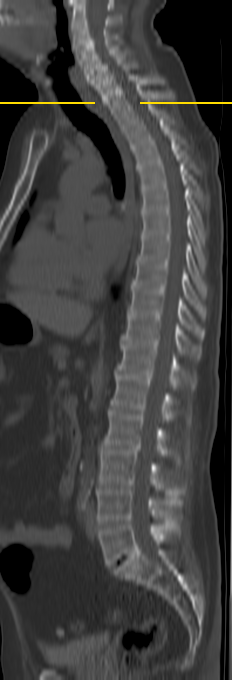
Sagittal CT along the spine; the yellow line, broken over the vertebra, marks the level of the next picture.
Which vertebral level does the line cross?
The line runs through the body of T1.
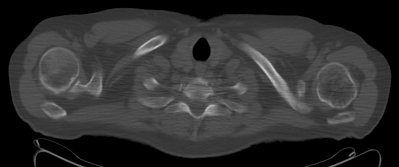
CT, axial slice, bone window.
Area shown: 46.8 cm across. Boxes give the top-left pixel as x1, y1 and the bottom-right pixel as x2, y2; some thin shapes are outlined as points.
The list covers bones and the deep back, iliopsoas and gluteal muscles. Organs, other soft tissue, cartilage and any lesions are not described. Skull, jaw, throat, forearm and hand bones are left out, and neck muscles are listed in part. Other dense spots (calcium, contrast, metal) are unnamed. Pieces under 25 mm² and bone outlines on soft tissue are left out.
The T1 vertebra is at x1=183 y1=80 x2=212 y2=98 and x1=188 y1=110 x2=206 y2=120. Part of T2 at x1=204 y1=104 x2=230 y2=116 and x1=164 y1=102 x2=189 y2=113. Left 1st rib: x1=232 y1=82 x2=246 y2=94. The left 2nd rib is at x1=217 y1=97 x2=244 y2=111. Right 1st rib at x1=144 y1=76 x2=159 y2=89. The right 2nd rib is at x1=138 y1=96 x2=178 y2=106. Left clavicle: outline 248,47 263,56 298,97 312,104 310,111 301,113 289,105 248,51. The right clavicle is at x1=133 y1=37 x2=164 y2=58. The left humerus is at x1=316 y1=63 x2=356 y2=108. Right humerus at x1=39 y1=47 x2=79 y2=93. Left scapula: x1=329 y1=109 x2=352 y2=123 and x1=297 y1=86 x2=302 y2=97. The right scapula is at x1=68 y1=72 x2=101 y2=95 and x1=41 y1=101 x2=65 y2=117. Left deep back muscles: x1=201 y1=117 x2=228 y2=136. Right deep back muscles: x1=164 y1=113 x2=190 y2=133.